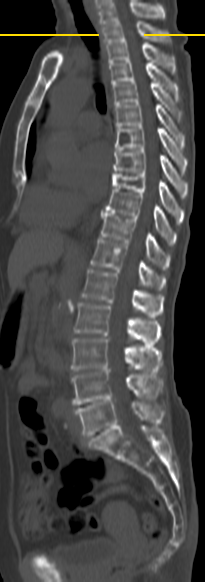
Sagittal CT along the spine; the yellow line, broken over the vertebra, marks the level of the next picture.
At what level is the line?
The line runs through the body of T2.
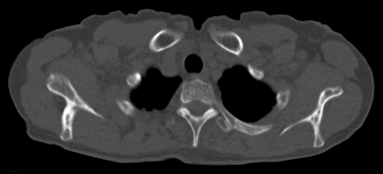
Transverse CT slice, bone window.
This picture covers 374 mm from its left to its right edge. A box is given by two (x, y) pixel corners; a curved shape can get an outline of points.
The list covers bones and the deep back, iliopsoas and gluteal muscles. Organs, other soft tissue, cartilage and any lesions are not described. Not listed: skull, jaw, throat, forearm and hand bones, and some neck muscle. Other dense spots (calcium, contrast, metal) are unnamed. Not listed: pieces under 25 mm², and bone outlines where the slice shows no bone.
Structures:
T2 vertebra: (180, 78)-(214, 103) and outline (181, 107) (187, 109) (194, 117) (200, 117) (204, 112) (216, 113) (202, 124) (194, 146) (192, 145) (194, 132) (188, 121) (177, 112)
Part of T3: (217, 117)-(230, 131) and (206, 109)-(216, 112)
Left 1st rib: (249, 66)-(262, 79)
Left 2nd rib: (277, 90)-(288, 108)
Left 3rd rib: outline (219, 107) (246, 124) (270, 126) (270, 128) (257, 134) (248, 134) (231, 128)
Right 1st rib: (128, 73)-(140, 86)
Right 2nd rib: (118, 101)-(134, 114)
Left clavicle: (214, 32)-(245, 55)
Right clavicle: (148, 30)-(179, 52)
Left scapula: outline (327, 86) (338, 86) (342, 92) (324, 105) (320, 127) (323, 144) (314, 146) (313, 128) (308, 122) (285, 129) (312, 109) (320, 91)
Right scapula: outline (54, 72) (65, 74) (97, 114) (78, 110) (72, 121) (71, 138) (66, 140) (60, 137) (60, 118) (66, 102) (46, 86) (49, 75)
Left deep back muscles: (201, 123)-(227, 145)
Right deep back muscles: (158, 120)-(190, 142)